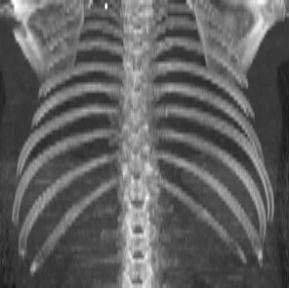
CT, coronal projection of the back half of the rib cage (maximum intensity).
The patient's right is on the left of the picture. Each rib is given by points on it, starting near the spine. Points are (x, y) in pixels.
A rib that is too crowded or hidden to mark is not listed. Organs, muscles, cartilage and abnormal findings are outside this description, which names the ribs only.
Right rib 3: (108, 1)
Right rib 4: (108, 10)
Left rib 4: (166, 7) (187, 9)
Right rib 5: (109, 28) (88, 26)
Left rib 5: (167, 24) (187, 23)
Right rib 6: (109, 46) (88, 44)
Left rib 6: (167, 43) (188, 43)
Right rib 7: (108, 68) (87, 68)
Left rib 7: (166, 67) (188, 67) (207, 75)
Right rib 8: (107, 89) (86, 87) (65, 94)
Left rib 8: (166, 88) (186, 89) (207, 97)
Right rib 9: (107, 110) (87, 111) (65, 118)
Left rib 9: (165, 110) (186, 114) (207, 119)
Right rib 10: (107, 133) (86, 137) (65, 145)
Left rib 10: (165, 134) (186, 139) (207, 147)
Right rib 11: (107, 158) (87, 166) (66, 178)
Left rib 11: (165, 156) (187, 164) (208, 178)
Right rib 12: (108, 184) (88, 198) (68, 217)
Left rib 12: (167, 185) (188, 202) (210, 219)